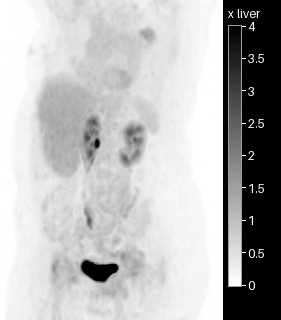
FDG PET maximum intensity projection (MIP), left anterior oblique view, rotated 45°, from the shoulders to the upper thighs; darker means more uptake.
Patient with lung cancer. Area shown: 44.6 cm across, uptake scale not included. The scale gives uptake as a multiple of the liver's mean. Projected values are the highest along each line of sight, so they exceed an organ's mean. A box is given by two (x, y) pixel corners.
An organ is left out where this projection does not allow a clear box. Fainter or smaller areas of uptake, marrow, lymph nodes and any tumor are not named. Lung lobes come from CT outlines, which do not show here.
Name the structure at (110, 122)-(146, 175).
Left kidney, peak uptake 2.6 times the liver's mean.
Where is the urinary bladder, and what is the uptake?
At (77, 257)-(120, 283); peak over 4 x liver, where the scale ends.
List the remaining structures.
Spleen: (115, 94)-(158, 140); projected value about 0.7 x the liver's mean
Liver: (33, 78)-(109, 190); projected value about 1.1 x the liver's mean
Heart: (69, 57)-(133, 98); peak uptake 1.3 times the liver's mean
Right kidney: (76, 114)-(102, 168); peak over 4 x liver, where the scale ends
There is a focus of increased uptake in the chest, left of the midline (peak uptake 1.6 times the liver's mean), at (140, 30)-(149, 38).
Further areas of uptake project over the abdomen or pelvis at (85, 212)-(92, 225); peak uptake 2.6 times the liver's mean.